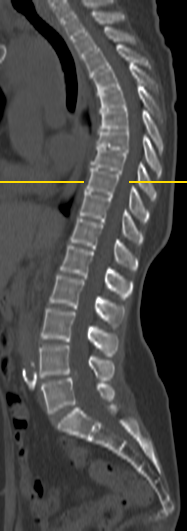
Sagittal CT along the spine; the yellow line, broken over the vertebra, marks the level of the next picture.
The line runs through the body of T10.
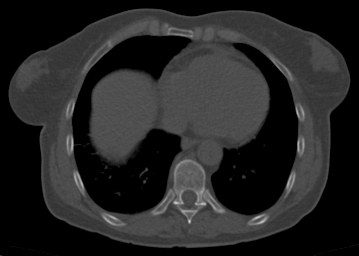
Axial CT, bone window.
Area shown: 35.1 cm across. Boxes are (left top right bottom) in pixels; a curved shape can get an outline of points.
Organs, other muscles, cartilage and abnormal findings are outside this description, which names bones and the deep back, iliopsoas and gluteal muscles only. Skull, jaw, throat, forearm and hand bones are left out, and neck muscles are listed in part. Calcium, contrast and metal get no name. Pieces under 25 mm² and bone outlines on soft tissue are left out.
Part of T9 at (176 206 201 222). The T10 vertebra is at (173 160 206 205). Left 5th rib: (270 58 292 80). Left 6th rib: (296 104 303 120). Left 7th rib: (298 138 303 156). Left 8th rib at (284 172 294 199). The left 9th rib is at (247 214 267 225). Left 10th rib at (204 190 224 212). The right 5th rib is at (82 44 110 71). The right 6th rib is at (67 100 73 119). Right 7th rib: (67 135 72 154). Right 8th rib: (74 172 84 196). Right 9th rib at (102 214 126 225). The right 10th rib is at (151 190 173 214). The sternum is at (165 27 195 37). The left deep back muscles are at (193 212 240 233). Right deep back muscles: (139 212 184 233).